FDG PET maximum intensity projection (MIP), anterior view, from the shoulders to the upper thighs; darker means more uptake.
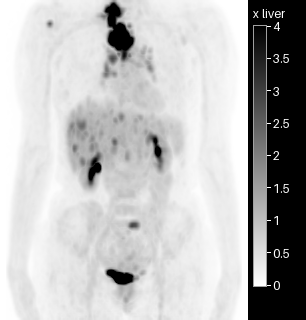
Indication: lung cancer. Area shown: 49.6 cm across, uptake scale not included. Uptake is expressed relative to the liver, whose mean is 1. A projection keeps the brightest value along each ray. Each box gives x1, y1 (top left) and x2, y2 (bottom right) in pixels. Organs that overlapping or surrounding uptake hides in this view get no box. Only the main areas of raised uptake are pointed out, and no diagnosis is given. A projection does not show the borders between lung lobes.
The liver is at x1=64 y1=104 x2=169 y2=180, around 1.2 on the scale as projected. Left kidney x1=139 y1=124 x2=172 y2=180: peak above the display maximum of 4 x liver. Right kidney, x1=76 y1=149 x2=105 y2=193, peak above the display maximum of 4 x liver. The bladder is at x1=104 y1=264 x2=144 y2=288, peak above the display maximum of 4 x liver.
An area of increased uptake lies in the chest, near the midline, covering x1=98 y1=0 x2=135 y2=63; peak above the display maximum of 4 x liver. Focal uptake over the sacrum, at x1=128 y1=222 x2=138 y2=228: up to 2.9 x liver. There is a focus of increased uptake over the liver (up to 2.3 x liver), at x1=78 y1=123 x2=84 y2=129. A focus of increased uptake lies in the chest, right of the midline, at x1=101 y1=64 x2=115 y2=78; up to 2.2 x liver. Focal uptake in the left lung field, in or next to the upper lobe of the left lung, at x1=146 y1=64 x2=152 y2=72: up to 1.9 x liver.